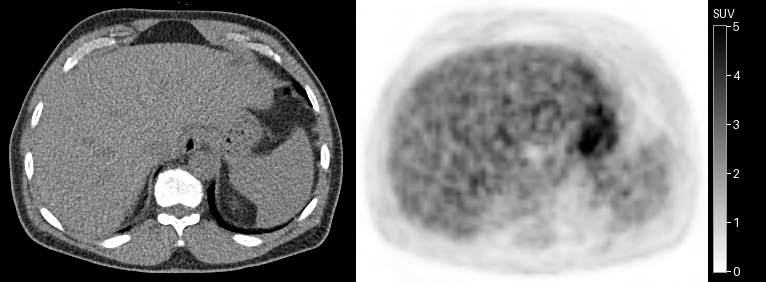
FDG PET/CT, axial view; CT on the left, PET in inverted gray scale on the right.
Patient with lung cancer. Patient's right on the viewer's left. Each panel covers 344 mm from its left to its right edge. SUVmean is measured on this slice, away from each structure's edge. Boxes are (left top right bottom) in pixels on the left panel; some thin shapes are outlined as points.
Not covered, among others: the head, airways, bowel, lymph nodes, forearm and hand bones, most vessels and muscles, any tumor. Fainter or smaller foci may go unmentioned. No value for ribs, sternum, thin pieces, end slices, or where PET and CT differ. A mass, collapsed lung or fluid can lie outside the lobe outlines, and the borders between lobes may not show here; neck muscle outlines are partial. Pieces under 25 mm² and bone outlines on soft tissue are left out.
Abdomen.
| Structure | Location | Uptake |
|---|---|---|
| liver | (33 43 240 232) | SUVmean about 2.6 |
| left lower lobe | (208 186 232 229) | - |
| spleen | (230 129 314 228) | SUVmean about 2.1 |
| stomach | (210 107 263 166) | SUVmean about 4.2 |
| aorta | (188 150 218 179) | SUVmean about 2.3 |
| inferior vena cava | (154 144 169 159) | - |
| left deep back muscles | (185 226 243 259) | SUVmean about 0.8 |
| right deep back muscles | (119 226 173 260) | SUVmean about 0.8 |
| vertebra | (154 169 203 206) and (158 215 198 236) | SUVmean about 2.1 |
| right ribs | (65 58 75 69) and (31 103 41 125) and (25 152 32 177) and (41 207 61 229) and (101 237 129 246) | - |
| left ribs | (305 86 318 109) and (322 144 327 166) and (301 198 317 219) and (234 235 261 245) | - |